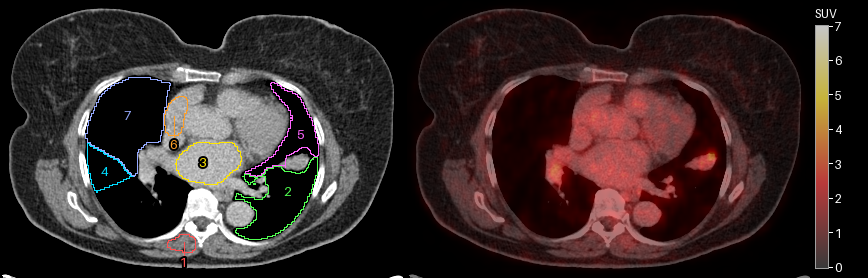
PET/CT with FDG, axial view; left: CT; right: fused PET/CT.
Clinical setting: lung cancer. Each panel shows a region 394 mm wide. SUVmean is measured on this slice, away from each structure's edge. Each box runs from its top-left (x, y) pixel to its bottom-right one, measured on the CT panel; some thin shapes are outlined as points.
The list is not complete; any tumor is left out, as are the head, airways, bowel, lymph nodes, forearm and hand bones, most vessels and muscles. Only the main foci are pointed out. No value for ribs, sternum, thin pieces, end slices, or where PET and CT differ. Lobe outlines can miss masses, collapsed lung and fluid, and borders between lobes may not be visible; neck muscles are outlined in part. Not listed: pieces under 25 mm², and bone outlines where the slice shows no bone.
Chest.
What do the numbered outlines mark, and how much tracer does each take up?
1: right deep back muscles, SUVmean 0.9
2: left lower lobe, SUVmean 0.6
3: left atrium, SUVmean 2.0
4: right upper lobe, SUVmean 0.5
5: left upper lobe, SUVmean 0.7
6: right atrium, SUVmean 1.8
7: right middle lobe, SUVmean 0.5
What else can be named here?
Right lower lobe: (96, 176) to (190, 236); SUVmean 0.6
Myocardium: (230, 103) to (287, 159); SUVmean 1.3
Left ventricle: (241, 116) to (274, 145); SUVmean 1.2
Right ventricle: (208, 88) to (261, 116) and (187, 90) to (201, 99); SUVmean 1.7
Aorta: (184, 108) to (221, 136) and (225, 200) to (254, 227); SUVmean 2.0
Left deep back muscles: (205, 236) to (240, 255); SUVmean 1.3
Left scapula: (322, 184) to (335, 199)
Right scapula: (68, 192) to (95, 221)
Sternum: (185, 69) to (219, 80)
Vertebrae (parts of two levels): (186, 190) to (218, 218) and (186, 222) to (195, 227) and (208, 224) to (216, 227) and (185, 227) to (216, 243)
Right ribs: (94, 77) to (120, 93) and (79, 111) to (87, 135) and (79, 153) to (89, 185) and (157, 213) to (187, 240)
Left ribs: (278, 80) to (301, 95) and (315, 117) to (323, 144) and (313, 166) to (323, 196) and (216, 214) to (249, 244)
There is a focus of increased uptake in the chest, left of the midline, next to the left upper lobe and the left lower lobe (peak SUV 3.7 in this picture), at (302, 154) to (306, 158).